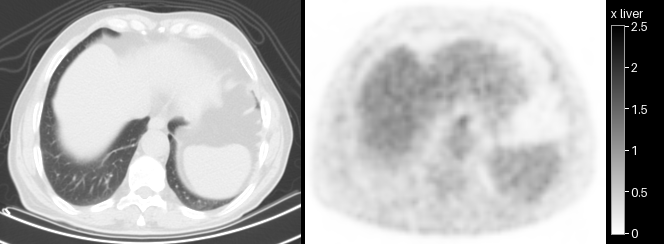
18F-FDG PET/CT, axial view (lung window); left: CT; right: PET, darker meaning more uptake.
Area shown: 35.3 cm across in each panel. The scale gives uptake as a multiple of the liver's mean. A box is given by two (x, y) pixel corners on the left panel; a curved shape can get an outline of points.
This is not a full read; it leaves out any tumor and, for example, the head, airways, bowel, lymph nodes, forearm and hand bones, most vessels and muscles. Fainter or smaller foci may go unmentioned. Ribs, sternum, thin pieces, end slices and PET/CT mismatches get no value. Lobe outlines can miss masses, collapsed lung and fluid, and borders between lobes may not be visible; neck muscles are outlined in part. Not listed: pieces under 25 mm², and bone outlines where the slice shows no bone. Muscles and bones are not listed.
Lower chest and upper abdomen.
| Structure | Location | Uptake |
|---|---|---|
| liver | (55, 44)-(216, 154) | mean uptake on this slice 1.0 times the whole liver's mean |
| lower lobe of the left lung | outline (174, 117) (182, 117) (185, 121) (185, 124) (175, 129) (173, 135) (175, 168) (180, 180) (190, 192) (204, 198) (234, 197) (226, 204) (210, 210) (192, 209) (181, 202) (168, 184) (166, 162) (170, 154) (170, 132) (167, 124) | about 0.4 x liver |
| lower lobe of the right lung | outline (58, 74) (61, 75) (52, 97) (52, 110) (62, 146) (76, 157) (97, 156) (110, 145) (129, 121) (148, 116) (146, 131) (138, 139) (127, 172) (119, 186) (109, 197) (96, 204) (74, 205) (63, 200) (52, 188) (44, 172) (39, 142) (40, 116) (49, 82) (51, 80) (52, 83) | about 0.4 x liver |
| middle lobe of the right lung | outline (99, 28) (111, 29) (119, 34) (110, 36) (103, 33) (90, 42) (52, 82) (53, 73) (67, 53) | - |
| spleen | (183, 144)-(251, 197) | about 0.8 x liver |
| stomach with its contents | (188, 114)-(198, 125) | - |
| aorta | (142, 129)-(167, 156) | about 0.8 x liver |
| IVC | (128, 100)-(148, 116) | about 0.6 x liver |